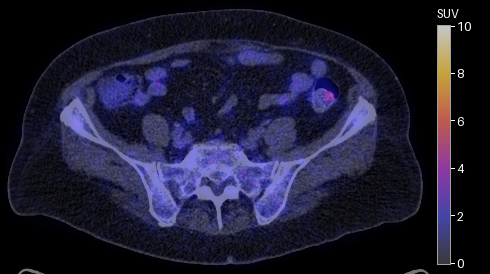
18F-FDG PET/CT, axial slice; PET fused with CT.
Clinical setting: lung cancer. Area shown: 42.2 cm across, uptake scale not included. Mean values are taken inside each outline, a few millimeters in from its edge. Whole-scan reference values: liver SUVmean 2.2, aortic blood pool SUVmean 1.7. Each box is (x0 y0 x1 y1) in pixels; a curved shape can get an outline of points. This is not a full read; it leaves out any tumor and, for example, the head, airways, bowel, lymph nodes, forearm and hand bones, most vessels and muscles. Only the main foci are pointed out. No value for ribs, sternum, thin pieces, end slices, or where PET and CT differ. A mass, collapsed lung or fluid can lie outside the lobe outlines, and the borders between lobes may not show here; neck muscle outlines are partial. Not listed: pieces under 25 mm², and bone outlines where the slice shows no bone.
The slice passes through the pelvis.
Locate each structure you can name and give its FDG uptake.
[{"structure": "left iliac artery", "location": "(251 127 263 137)"}, {"structure": "right iliac artery", "location": "(171 125 181 137)"}, {"structure": "left iliac vein", "location": "(242 138 258 149)"}, {"structure": "right iliac vein", "location": "(173 136 184 147)"}, {"structure": "left deep back muscles", "location": "(225 202 250 230)", "uptake": "SUVmean 0.7"}, {"structure": "right deep back muscles", "location": "(181 202 213 230)", "uptake": "SUVmean 0.8"}, {"structure": "left gluteus maximus", "location": "(285 190 326 217)", "uptake": "SUVmean 0.8"}, {"structure": "right gluteus maximus", "location": "(107 190 147 220)", "uptake": "SUVmean 0.7"}, {"structure": "left gluteus medius", "location": "(291 125 374 195)", "uptake": "SUVmean 0.8"}, {"structure": "right gluteus medius", "location": "outline 64,133 83,139 129,168 143,184 144,197 106,178 71,167 62,157", "uptake": "SUVmean 0.8"}, {"structure": "left iliopsoas", "location": "outline 348,105 349,117 340,132 304,155 285,158 274,153 265,143 264,128 274,119 289,118 293,122 293,148 317,138 335,123", "uptake": "SUVmean 0.9"}, {"structure": "right iliopsoas", "location": "(96 114 169 160)", "uptake": "SUVmean 0.9"}, {"structure": "left ilium", "location": "outline 359,98 372,105 374,120 340,143 321,150 301,167 292,179 277,217 269,223 259,224 254,205 270,186 279,164 306,158 334,139 347,123", "uptake": "SUVmean 1.8"}, {"structure": "right ilium", "location": "outline 74,98 80,99 93,126 110,144 137,161 155,162 158,180 180,208 170,226 161,226 151,214 144,182 132,164 109,147 77,133 61,120 62,111", "uptake": "SUVmean 1.7"}, {"structure": "sacrum", "location": "(158 144 277 217)", "uptake": "SUVmean 1.8"}]